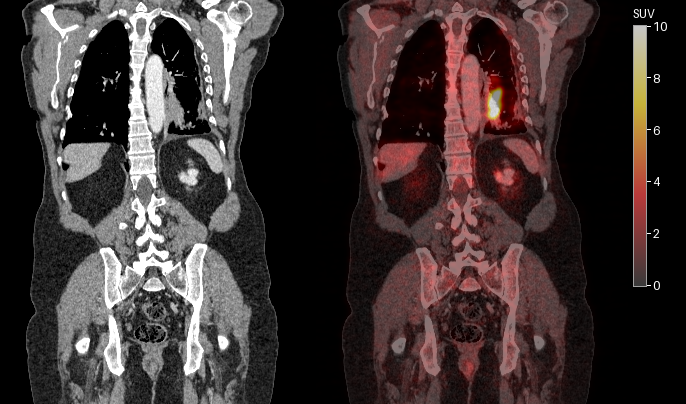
FDG PET/CT, coronal view; CT on the left, PET fused with CT on the right.
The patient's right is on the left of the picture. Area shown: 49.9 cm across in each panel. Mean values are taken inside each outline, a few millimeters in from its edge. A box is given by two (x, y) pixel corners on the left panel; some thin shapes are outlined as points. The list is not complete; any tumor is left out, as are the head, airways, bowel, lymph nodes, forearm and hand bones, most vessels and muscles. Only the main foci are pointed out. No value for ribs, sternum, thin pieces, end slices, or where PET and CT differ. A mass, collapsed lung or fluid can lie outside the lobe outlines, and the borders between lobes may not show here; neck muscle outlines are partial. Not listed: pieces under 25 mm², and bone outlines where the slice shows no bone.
The plane lies in the back part of the trunk.
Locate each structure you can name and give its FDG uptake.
Left kidney at (179, 168)-(196, 188). Liver, (63, 143)-(109, 181), SUVmean 2.1. Left lower lobe: (185, 122)-(209, 133) and (188, 87)-(198, 99) and (168, 126)-(183, 133). Right lower lobe (63, 55)-(128, 148) and (63, 164)-(67, 168) and (126, 164)-(128, 169): SUVmean 0.4, well below the liver. Left upper lobe (152, 18)-(201, 90) and (172, 116)-(174, 120): SUVmean 0.6, well below the liver. The right upper lobe is at (80, 20)-(128, 73), SUVmean 0.4, well below the liver. Spleen, (186, 138)-(222, 173), SUVmean 1.7, below the liver. Aorta, (144, 55)-(164, 133), SUVmean 2.2, similar to the liver. Left deep back muscles at (159, 216)-(184, 249) and (145, 0)-(161, 7). The right deep back muscles are at (119, 239)-(140, 258) and (118, 0)-(135, 13), SUVmean 0.8. The left gluteus maximus is at (235, 321)-(245, 347). Right gluteus maximus at (60, 310)-(70, 345) and (63, 349)-(67, 357). Left gluteus medius, (204, 250)-(246, 331), SUVmean 0.9. Right gluteus medius, (61, 252)-(102, 329), SUVmean 0.9. Left gluteus minimus at (206, 315)-(208, 319). Right psoas: (121, 207)-(126, 217) and (126, 190)-(128, 199). Left ilium and ischium (183, 243)-(206, 374): SUVmean 1.6. Right ilium (99, 248)-(121, 309): SUVmean 1.7. The right hip bone is at (104, 315)-(123, 375), SUVmean 1.3. Sacrum, (162, 262)-(187, 296) and (119, 265)-(144, 298) and (143, 277)-(164, 290), SUVmean 1.7. Left clavicle (202, 0)-(218, 8): SUVmean 0.7. Left femur at (218, 335)-(227, 349). Right femur at (76, 337)-(88, 352). The left humerus is at (227, 0)-(251, 25), SUVmean 0.8. The left scapula is at outline (211, 6) (215, 6) (220, 11) (226, 11) (229, 20) (239, 26) (234, 39) (234, 50) (228, 74) (229, 88) (225, 100) (224, 44) (222, 31) (207, 17) (208, 9), SUVmean 1.1. Right scapula outline (49, 4) (53, 6) (52, 14) (58, 26) (76, 26) (67, 32) (67, 38) (59, 46) (58, 78) (54, 86) (56, 106) (52, 105) (51, 91) (57, 78) (57, 49) (61, 36) (41, 11) (43, 6): SUVmean 1.1. Vertebrae (parts of 17 levels) (136, 2)-(146, 11) and (129, 8)-(160, 20) and (119, 9)-(126, 15) and (130, 20)-(137, 37) and (143, 20)-(150, 38) and (130, 38)-(147, 52) and (130, 53)-(145, 65) and (131, 66)-(142, 77) and (131, 79)-(140, 90) and (129, 92)-(140, 105) and (129, 106)-(144, 118) and (129, 121)-(150, 135) and (127, 135)-(153, 152) and (129, 155)-(154, 173) and (130, 175)-(140, 189) and (147, 175)-(154, 186) and (147, 194)-(164, 223) and (131, 198)-(144, 224) and (155, 215)-(160, 224) and (135, 218)-(139, 228) and (119, 222)-(126, 228) and (139, 224)-(159, 243) and (160, 235)-(163, 241) and (136, 239)-(140, 245) and outline (150, 242) (155, 249) (164, 250) (165, 255) (163, 259) (154, 251) (152, 251) (149, 255) (146, 255) (144, 260) (140, 259) (140, 252) (146, 252) and (166, 252)-(168, 257) and (136, 257)-(170, 268): SUVmean 2.2. Right ribs at (108, 11)-(116, 17) and (125, 22)-(129, 27) and (89, 29)-(95, 36) and (129, 34)-(131, 39) and (80, 44)-(85, 52) and (75, 59)-(79, 67) and (71, 74)-(76, 81) and (68, 87)-(72, 96) and (65, 109)-(71, 118) and (60, 128)-(64, 139) and (57, 157)-(60, 164) and (62, 192)-(64, 198). The left ribs are at outline (161, 11) (170, 12) (173, 16) (184, 20) (185, 23) (189, 26) (189, 28) (186, 28) (176, 18) (161, 14) and (150, 22)-(154, 29) and (196, 39)-(203, 48) and (202, 53)-(206, 61) and (204, 64)-(209, 71) and (205, 76)-(211, 82) and (206, 85)-(211, 94) and (206, 99)-(211, 110) and (210, 117)-(215, 124) and (220, 140)-(224, 153) and (228, 177)-(229, 189).
Increased uptake in the chest, left of the midline covers (169, 76)-(187, 121) (peak above SUV 10, the top of the scale).